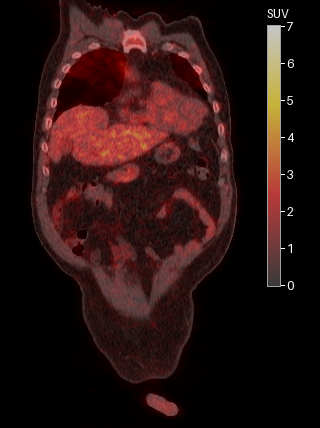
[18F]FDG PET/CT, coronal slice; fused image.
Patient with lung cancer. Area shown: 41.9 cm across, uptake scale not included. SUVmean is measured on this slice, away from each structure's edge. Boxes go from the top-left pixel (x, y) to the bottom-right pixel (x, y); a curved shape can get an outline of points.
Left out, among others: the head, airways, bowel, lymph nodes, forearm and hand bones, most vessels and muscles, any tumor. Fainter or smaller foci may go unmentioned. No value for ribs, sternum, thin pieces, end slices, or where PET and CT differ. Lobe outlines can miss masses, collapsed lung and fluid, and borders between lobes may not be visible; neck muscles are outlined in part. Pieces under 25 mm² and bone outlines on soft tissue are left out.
The plane lies in the front part of the trunk.
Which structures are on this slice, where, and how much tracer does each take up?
Anatomy and uptake:
Gallbladder: (59, 139) to (70, 153); SUVmean about 1.8
Liver: (49, 105) to (166, 164); SUVmean about 2.4
Right middle lobe: (54, 86) to (111, 119); SUVmean about 0.6
Left upper lobe: outline (171, 54) (182, 58) (193, 69) (205, 92) (205, 98) (200, 95) (194, 85) (177, 74) (172, 67); SUVmean about 0.9
Right upper lobe: (61, 49) to (123, 97); SUVmean about 1.2
Stomach: (107, 163) to (139, 181) and (154, 143) to (179, 162); SUVmean about 1.5
Myocardium: (175, 98) to (205, 121); SUVmean about 1.5
Right atrium: (118, 96) to (129, 117)
Right ventricle: (136, 83) to (198, 132); SUVmean about 1.8
Aorta: (129, 73) to (131, 78)
Sternum: (122, 30) to (145, 52)
Right ribs: (89, 43) to (98, 48) and (72, 53) to (79, 57) and (62, 64) to (69, 72) and (54, 79) to (60, 87) and (51, 99) to (56, 106) and (46, 118) to (50, 129) and (42, 143) to (47, 151) and (43, 167) to (48, 174)
Left ribs: (169, 43) to (173, 50) and (178, 53) to (187, 57) and (192, 66) to (201, 74) and (202, 84) to (209, 93) and (213, 103) to (217, 112) and (218, 124) to (222, 136) and (220, 150) to (226, 159)